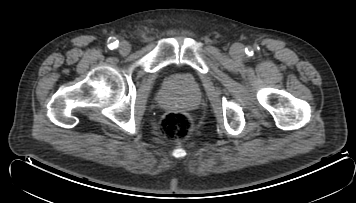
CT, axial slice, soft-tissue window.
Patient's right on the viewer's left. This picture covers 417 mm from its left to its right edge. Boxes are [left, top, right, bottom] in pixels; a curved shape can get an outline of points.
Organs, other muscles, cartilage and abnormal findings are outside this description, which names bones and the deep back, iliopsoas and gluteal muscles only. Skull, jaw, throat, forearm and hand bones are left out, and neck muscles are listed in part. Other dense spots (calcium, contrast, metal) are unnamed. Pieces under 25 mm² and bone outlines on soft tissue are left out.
Pelvic level.
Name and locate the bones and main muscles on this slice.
Left ischium at [222, 98, 244, 134]. The left pubic bone is at [180, 38, 207, 72]. Right acetabulum and ischium at [102, 69, 135, 133]. Right pubic bone: [137, 38, 178, 72]. Coccyx or lowest sacrum at [173, 149, 185, 157]. The left femur is at [257, 87, 310, 129]. The right femur is at [47, 65, 124, 127]. Left gluteus maximus: [191, 129, 320, 174]. Right gluteus maximus at [37, 125, 163, 173]. The left iliopsoas is at [258, 60, 280, 83]. The right iliopsoas is at [79, 49, 103, 68].